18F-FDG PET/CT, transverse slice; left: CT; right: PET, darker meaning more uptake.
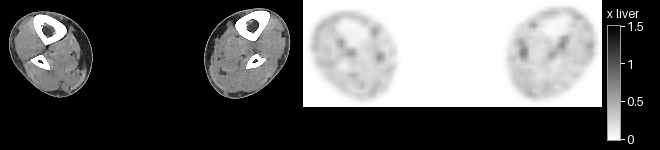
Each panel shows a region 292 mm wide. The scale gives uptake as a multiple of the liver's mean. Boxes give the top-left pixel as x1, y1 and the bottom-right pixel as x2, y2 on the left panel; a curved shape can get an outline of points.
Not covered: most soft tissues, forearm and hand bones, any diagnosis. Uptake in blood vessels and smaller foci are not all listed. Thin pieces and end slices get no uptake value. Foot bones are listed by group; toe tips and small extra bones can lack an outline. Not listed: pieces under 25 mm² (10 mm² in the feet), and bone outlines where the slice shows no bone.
Lower legs.
[{"structure": "left fibula", "location": "x1=247 y1=53 x2=264 y2=69"}, {"structure": "right fibula", "location": "x1=32 y1=54 x2=49 y2=69"}, {"structure": "left tibia", "location": "x1=236 y1=10 x2=269 y2=41", "uptake": "mean uptake 0.1 times the liver's"}, {"structure": "right tibia", "location": "x1=33 y1=14 x2=66 y2=44", "uptake": "mean uptake 0.1 times the liver's"}]